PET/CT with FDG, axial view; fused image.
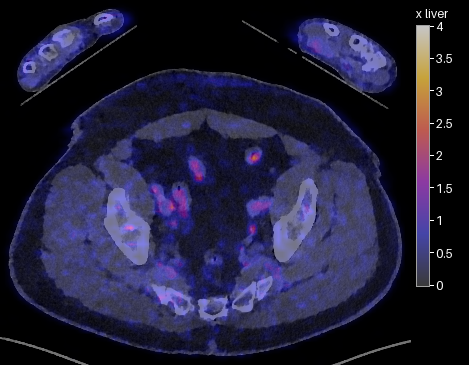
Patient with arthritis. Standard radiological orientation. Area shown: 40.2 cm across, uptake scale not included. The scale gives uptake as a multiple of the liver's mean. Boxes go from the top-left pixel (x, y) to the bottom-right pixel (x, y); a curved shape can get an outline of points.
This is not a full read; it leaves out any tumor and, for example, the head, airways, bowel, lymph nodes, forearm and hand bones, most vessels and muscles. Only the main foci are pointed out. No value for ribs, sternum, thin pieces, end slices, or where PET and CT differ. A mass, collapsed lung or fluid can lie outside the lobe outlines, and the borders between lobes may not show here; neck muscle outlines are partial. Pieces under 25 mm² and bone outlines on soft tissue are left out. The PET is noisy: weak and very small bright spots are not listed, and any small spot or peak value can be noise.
Pelvis.
[{"structure": "left iliac artery", "location": "(259, 194) to (268, 207)"}, {"structure": "right iliac artery", "location": "(153, 184) to (163, 200)"}, {"structure": "left iliac vein", "location": "(247, 199) to (262, 215)"}, {"structure": "right iliac vein", "location": "(159, 197) to (172, 215)"}, {"structure": "left gluteus maximus", "location": "outline (367, 254) (374, 259) (371, 273) (345, 297) (297, 317) (269, 324) (253, 323) (253, 313) (259, 307) (296, 285) (354, 264)", "uptake": "mean uptake 0.4 times the liver's"}, {"structure": "right gluteus maximus", "location": "outline (46, 251) (55, 251) (75, 264) (92, 268) (104, 278) (158, 302) (171, 313) (174, 323) (171, 327) (150, 326) (116, 317) (73, 297) (47, 272) (44, 266)", "uptake": "mean uptake 0.3 times the liver's"}, {"structure": "left gluteus medius", "location": "(290, 173) to (372, 280)", "uptake": "mean uptake 0.4 times the liver's"}, {"structure": "right gluteus medius", "location": "(46, 179) to (94, 264)", "uptake": "mean uptake 0.4 times the liver's"}, {"structure": "left gluteus minimus", "location": "outline (327, 176) (335, 179) (331, 221) (319, 240) (306, 249) (304, 242) (315, 227) (320, 212) (320, 184)", "uptake": "mean uptake 0.3 times the liver's"}, {"structure": "right gluteus minimus", "location": "(84, 181) to (121, 256)", "uptake": "mean uptake 0.4 times the liver's"}, {"structure": "left iliopsoas", "location": "(269, 157) to (314, 216)", "uptake": "mean uptake 0.3 times the liver's"}, {"structure": "right iliopsoas", "location": "(106, 162) to (152, 216)", "uptake": "mean uptake 0.3 times the liver's"}, {"structure": "left ilium", "location": "(274, 180) to (316, 261) and (257, 278) to (272, 298)", "uptake": "mean uptake 0.5 times the liver's"}, {"structure": "right ilium", "location": "(104, 187) to (149, 265) and (154, 287) to (163, 294)", "uptake": "mean uptake 0.6 times the liver's"}, {"structure": "sacrum", "location": "(197, 282) to (256, 320) and (167, 290) to (195, 314)", "uptake": "mean uptake 0.6 times the liver's"}]